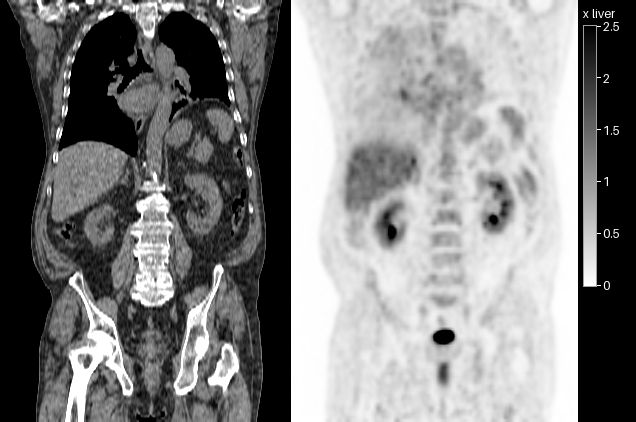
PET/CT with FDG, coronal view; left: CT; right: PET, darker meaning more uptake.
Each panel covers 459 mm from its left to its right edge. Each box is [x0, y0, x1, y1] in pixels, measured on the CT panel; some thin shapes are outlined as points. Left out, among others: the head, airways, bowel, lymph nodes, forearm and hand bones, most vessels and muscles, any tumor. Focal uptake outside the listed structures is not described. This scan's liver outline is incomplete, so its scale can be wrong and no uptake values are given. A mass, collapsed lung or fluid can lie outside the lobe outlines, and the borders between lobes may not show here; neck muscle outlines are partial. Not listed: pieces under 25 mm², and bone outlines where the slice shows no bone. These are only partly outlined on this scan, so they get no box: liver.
The plane lies in the middle of the trunk.
Left adrenal at [176, 163, 180, 168]. Right adrenal: [118, 172, 129, 183]. Bladder: [143, 331, 159, 340]. Left kidney at [184, 175, 221, 233]. Right kidney: [84, 206, 113, 246]. Lower lobe of the left lung at [190, 81, 229, 105] and [171, 100, 186, 115]. Lower lobe of the right lung at [59, 97, 137, 155]. Middle lobe of the right lung: [68, 84, 107, 102]. Upper lobe of the left lung: [160, 13, 227, 90]. Upper lobe of the right lung at [70, 13, 135, 90]. Pancreas: [188, 141, 213, 162]. The spleen is at [206, 109, 233, 143]. The stomach with its contents is at [167, 119, 191, 146]. Left atrium: [122, 88, 153, 112]. Aorta: [146, 97, 170, 177] and [155, 44, 174, 93]. Portal or splenic vein at [195, 134, 200, 143]. The pulmonary artery is at [173, 69, 181, 74] and [112, 81, 117, 87]. Left gluteus medius: [217, 275, 244, 340]. Right gluteus medius: [50, 291, 75, 343]. Left gluteus minimus at [206, 303, 219, 340]. Right gluteus minimus: [72, 294, 88, 340]. The left psoas muscle is at [172, 216, 189, 274]. Left iliacus muscle: [188, 284, 211, 308]. The right iliopsoas muscle is at outline 127,228 132,238 132,274 129,283 126,284 125,290 121,294 114,318 108,318 104,312 100,312 100,309 91,302 86,291 89,291 95,300 106,300 107,297 116,296 113,269. Left iliac bone, acetabulum and ischium at outline 215,266 222,266 223,271 205,316 208,343 205,352 198,359 194,387 191,390 187,390 186,393 176,393 174,381 181,368 182,350 187,337 187,319 190,309 194,309 198,303 202,303 211,293. Right iliac bone, acetabulum and ischium: outline 78,272 82,275 83,290 90,302 99,309 100,313 103,313 113,322 121,353 123,371 132,384 129,396 123,393 122,384 114,369 106,365 110,355 109,347 106,346 103,340 92,340 91,337 88,337 90,322 87,309 81,294 70,283 70,278 73,275 77,275. The sacrum is at [135, 291, 170, 305]. The right clavicle is at [86, 0, 93, 2]. The left femur is at [209, 344, 238, 393]. Right femur: [65, 338, 112, 421]. Left humerus: [232, 0, 260, 15]. Right humerus: [37, 0, 61, 21]. The left scapula is at [234, 9, 245, 21] and [217, 0, 224, 5]. Right scapula at [70, 3, 77, 12]. Vertebrae (parts of 8 levels) at [136, 3, 156, 21] and [139, 19, 154, 33] and [147, 34, 152, 37] and [142, 188, 167, 202] and [137, 206, 169, 224] and [135, 231, 170, 249] and [135, 250, 167, 268] and [136, 272, 171, 290]. The right ribs are at [126, 6, 133, 8] and [99, 9, 112, 18] and [83, 25, 89, 30] and [73, 41, 80, 49] and [67, 56, 73, 65] and [64, 72, 69, 77] and [64, 88, 69, 96] and [62, 106, 66, 115] and [56, 128, 60, 140] and [53, 153, 57, 162] and [47, 188, 50, 193]. The left ribs are at [163, 3, 183, 8] and [198, 16, 205, 21] and [211, 28, 218, 33] and [219, 41, 224, 49] and [223, 56, 229, 62] and [226, 72, 233, 80] and [228, 91, 233, 99] and [234, 113, 240, 121] and [241, 134, 246, 143] and [247, 166, 250, 177].